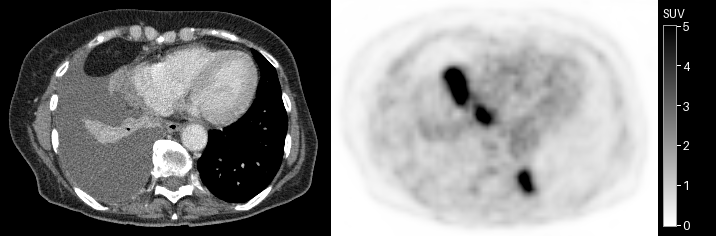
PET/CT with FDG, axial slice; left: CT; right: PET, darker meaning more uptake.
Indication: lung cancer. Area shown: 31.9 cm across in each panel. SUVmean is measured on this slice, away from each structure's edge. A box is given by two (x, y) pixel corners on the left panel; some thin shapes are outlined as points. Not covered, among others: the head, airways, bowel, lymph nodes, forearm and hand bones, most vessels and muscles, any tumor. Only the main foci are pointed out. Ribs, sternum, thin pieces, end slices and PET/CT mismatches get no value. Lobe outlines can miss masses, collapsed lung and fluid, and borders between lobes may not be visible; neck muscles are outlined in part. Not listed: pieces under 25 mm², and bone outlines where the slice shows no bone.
Thoracic level.
| Structure | Location | Uptake |
|---|---|---|
| left lower lobe | (197, 90)-(286, 203) | SUVmean about 0.7 |
| left upper lobe | (253, 50)-(280, 93) | - |
| myocardium | outline (227, 50) (240, 50) (252, 56) (257, 63) (258, 86) (249, 106) (238, 118) (224, 124) (213, 124) (202, 114) (221, 116) (244, 99) (251, 82) (250, 63) (240, 55) (222, 59) (192, 94) (190, 101) (185, 96) (185, 87) (205, 63) | SUVmean about 1.5 |
| left atrium | (191, 107)-(198, 112) | - |
| right atrium | (130, 63)-(181, 113) | SUVmean about 1.8 |
| left ventricle | (191, 56)-(250, 115) | SUVmean about 1.7 |
| right ventricle | (156, 43)-(226, 89) | SUVmean about 1.7 |
| aorta | (181, 125)-(207, 150) | SUVmean about 2.1 |
| left deep back muscles | (179, 199)-(220, 216) | SUVmean about 1.0 |
| right deep back muscles | (134, 199)-(169, 215) | SUVmean about 1.2 |
| vertebrae (parts of two levels) | (154, 140)-(178, 152) and (154, 151)-(190, 176) and (154, 187)-(190, 201) | - |
| right ribs | (88, 36)-(103, 46) and (56, 62)-(67, 76) and (50, 96)-(56, 110) and (53, 130)-(58, 152) and (76, 190)-(107, 209) | - |
| left ribs | (262, 53)-(278, 67) and (282, 94)-(290, 110) and (284, 136)-(290, 156) and (191, 175)-(206, 194) and (234, 188)-(269, 209) | - |
There is a focus of increased uptake in the chest, right of the midline, next to the right atrium (peak over SUV 5, where the scale ends), at (112, 67)-(138, 106). Focal uptake in the chest, right of the midline, next to the right atrium, at (142, 105)-(162, 125): peak over SUV 5, where the scale ends. Focal uptake in the chest, left of the midline, next to the left lower lobe and the spine, at (186, 170)-(202, 192): peak over SUV 5, where the scale ends.